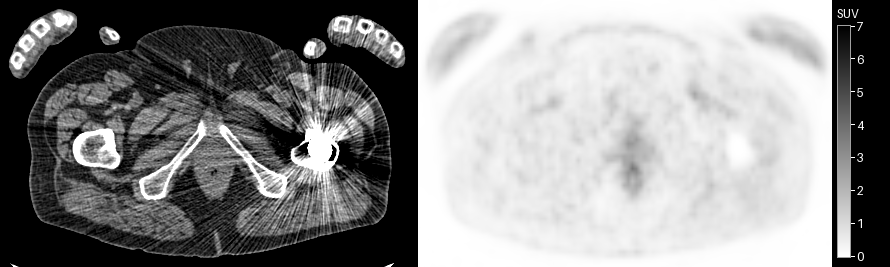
PET/CT with FDG, axial slice; CT on the left, PET in inverted gray scale on the right.
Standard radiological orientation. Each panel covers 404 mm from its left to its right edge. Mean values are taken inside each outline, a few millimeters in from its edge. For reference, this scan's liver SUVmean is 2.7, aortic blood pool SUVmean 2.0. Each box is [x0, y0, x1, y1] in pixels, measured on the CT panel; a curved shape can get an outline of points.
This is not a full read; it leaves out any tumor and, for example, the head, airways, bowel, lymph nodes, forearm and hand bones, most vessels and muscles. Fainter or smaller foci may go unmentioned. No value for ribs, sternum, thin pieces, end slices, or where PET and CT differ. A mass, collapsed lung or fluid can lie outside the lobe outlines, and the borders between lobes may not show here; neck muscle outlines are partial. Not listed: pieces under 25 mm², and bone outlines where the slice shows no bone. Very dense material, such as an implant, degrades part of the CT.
Pelvis.
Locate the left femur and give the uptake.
At [291, 127, 337, 173]; SUVmean 0.2.
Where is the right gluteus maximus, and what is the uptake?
At [60, 179, 191, 238]; SUVmean 0.6.
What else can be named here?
Left hip bone: outline 218,122 228,128 240,146 258,163 286,177 282,196 275,198 260,192 258,180 221,135; SUVmean 0.8
Left gluteus maximus: [240, 194, 360, 235]; SUVmean 0.7
Right iliopsoas: [110, 119, 119, 130]
Right femur: [73, 128, 119, 168]; SUVmean 0.6
Right ischium and pubic bone: outline 201,120 205,133 169,177 165,195 157,199 144,198 140,179 168,165 194,135; SUVmean 0.7